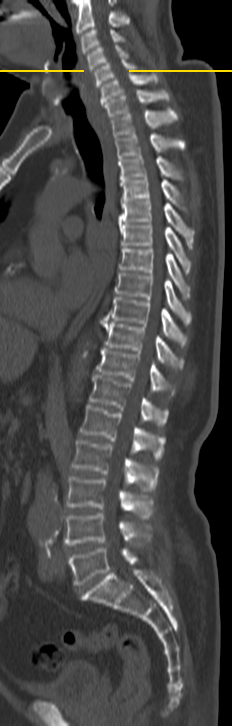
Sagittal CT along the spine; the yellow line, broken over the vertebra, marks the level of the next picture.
The line crosses the C5 vertebral body.
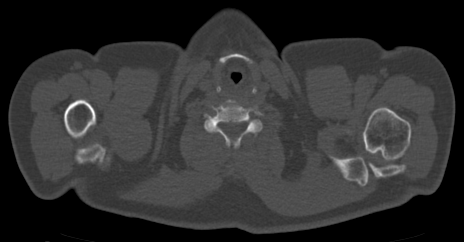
Transverse CT slice, bone window.
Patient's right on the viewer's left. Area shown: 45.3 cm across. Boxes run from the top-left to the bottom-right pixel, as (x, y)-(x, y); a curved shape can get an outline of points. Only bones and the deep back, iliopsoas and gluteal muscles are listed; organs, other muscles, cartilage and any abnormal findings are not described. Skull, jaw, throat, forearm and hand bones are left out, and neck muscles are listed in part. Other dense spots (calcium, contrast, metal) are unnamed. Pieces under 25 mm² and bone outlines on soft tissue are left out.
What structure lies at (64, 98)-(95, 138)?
Right humerus.
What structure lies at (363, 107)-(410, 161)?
Left humerus.
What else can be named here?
Left clavicle: (330, 156)-(368, 185)
C5 vertebra: outline (221, 105) (224, 108) (257, 107) (257, 109) (263, 113) (263, 115) (256, 115) (252, 110) (250, 110) (247, 113) (249, 120) (218, 122) (217, 126) (226, 134) (231, 142) (237, 141) (238, 137) (247, 129) (248, 125) (250, 125) (253, 130) (245, 132) (241, 136) (240, 144) (237, 147) (233, 147) (232, 144) (228, 146) (225, 143) (225, 137) (217, 130) (208, 132) (205, 129) (204, 114) (209, 114) (211, 117) (215, 116) (216, 110) (211, 107) (217, 108)
Part of C6: (250, 119)-(261, 132)
Right scapula: (75, 143)-(104, 163)
Left deep back muscles (part): (239, 147)-(257, 166)
Left scapula: (365, 156)-(405, 177)